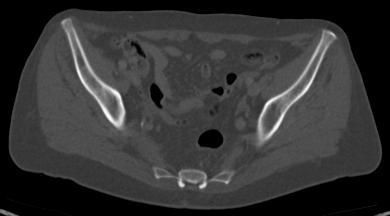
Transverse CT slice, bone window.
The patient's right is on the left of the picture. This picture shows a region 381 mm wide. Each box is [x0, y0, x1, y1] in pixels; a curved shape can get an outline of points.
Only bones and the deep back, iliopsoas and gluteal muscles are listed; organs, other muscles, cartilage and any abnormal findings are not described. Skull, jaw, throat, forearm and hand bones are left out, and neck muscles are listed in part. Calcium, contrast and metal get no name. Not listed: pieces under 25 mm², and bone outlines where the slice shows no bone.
Pelvis.
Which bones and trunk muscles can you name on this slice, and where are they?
[{"structure": "left ilium", "location": "outline 322,30 332,32 335,40 322,56 312,83 290,105 270,138 257,146 257,119 263,105 299,77 316,52"}, {"structure": "right ilium", "location": "outline 66,18 72,19 93,71 121,96 124,131 119,131 106,118 96,99 80,81 68,38 60,23"}, {"structure": "sacrum", "location": "[153, 167, 233, 189]"}, {"structure": "left gluteus maximus", "location": "outline 328,132 336,133 338,138 335,149 329,154 285,164 245,185 236,183 236,176 242,170 274,150"}, {"structure": "right gluteus maximus", "location": "outline 46,118 104,139 135,156 149,167 153,180 139,180 110,164 57,148 43,131 42,122"}, {"structure": "left gluteus medius", "location": "[280, 59, 349, 140]"}, {"structure": "right gluteus medius", "location": "outline 46,47 53,50 56,71 65,88 92,112 108,134 99,134 73,121 56,120 43,114 39,103 39,67"}, {"structure": "left gluteus minimus", "location": "outline 331,45 335,47 338,58 326,83 318,94 291,111 310,88"}, {"structure": "right gluteus minimus", "location": "outline 59,36 67,45 76,77 98,105 99,112 93,111 66,81 56,54"}, {"structure": "left iliopsoas", "location": "outline 316,39 318,43 312,57 286,88 272,97 263,94 260,78 278,70"}, {"structure": "right iliopsoas", "location": "[83, 41, 127, 89]"}]